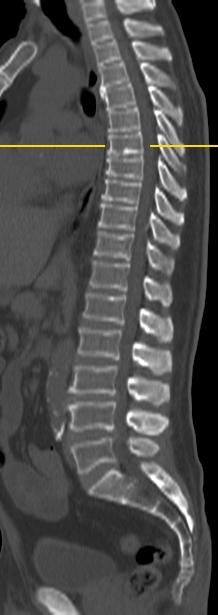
The yellow line on this side view shows where the following axial slice lies.
The line runs through the body of T7.
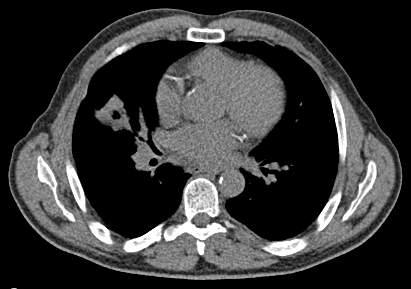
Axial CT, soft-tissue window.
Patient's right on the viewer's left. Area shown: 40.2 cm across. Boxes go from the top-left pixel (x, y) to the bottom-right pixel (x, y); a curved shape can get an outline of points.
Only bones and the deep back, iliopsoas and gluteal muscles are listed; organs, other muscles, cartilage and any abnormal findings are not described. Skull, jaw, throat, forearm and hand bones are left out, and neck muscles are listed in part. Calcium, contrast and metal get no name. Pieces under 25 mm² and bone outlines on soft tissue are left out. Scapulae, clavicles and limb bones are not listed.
| Structure | Location |
|---|---|
| part of T6 | (197, 240) to (204, 253) |
| T7 vertebra | (165, 179) to (225, 239) |
| left 5th rib | (332, 91) to (345, 159) |
| left 6th rib | (318, 194) to (339, 230) |
| left 7th rib | (263, 240) to (304, 255) |
| right 4th rib | (112, 48) to (120, 55) |
| right 5th rib | (68, 166) to (85, 212) |
| right 6th rib | (91, 223) to (111, 242) |
| right 7th rib | (126, 226) to (160, 250) |
| sternum | (187, 27) to (224, 41) |
| left deep back muscles | (208, 236) to (251, 261) |
| right deep back muscles | (154, 236) to (194, 262) |